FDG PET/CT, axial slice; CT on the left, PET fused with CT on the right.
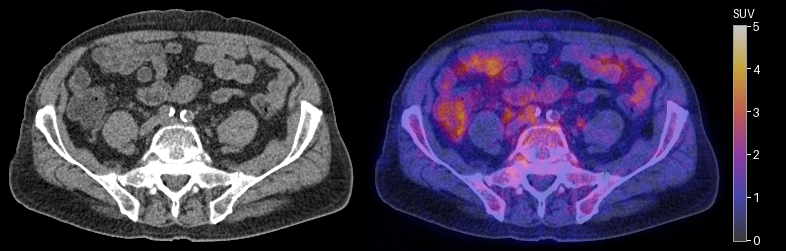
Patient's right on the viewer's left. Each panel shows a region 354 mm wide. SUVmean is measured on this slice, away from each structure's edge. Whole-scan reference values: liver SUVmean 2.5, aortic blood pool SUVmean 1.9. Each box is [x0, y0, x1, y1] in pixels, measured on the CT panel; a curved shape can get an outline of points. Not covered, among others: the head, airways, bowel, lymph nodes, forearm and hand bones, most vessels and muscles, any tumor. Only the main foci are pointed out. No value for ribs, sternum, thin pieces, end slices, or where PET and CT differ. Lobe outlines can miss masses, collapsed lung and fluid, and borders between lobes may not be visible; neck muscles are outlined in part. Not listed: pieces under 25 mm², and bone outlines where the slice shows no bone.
Pelvis.
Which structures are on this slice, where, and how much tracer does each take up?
Left common iliac artery: [180, 109, 195, 121]. Right common iliac artery at [157, 105, 173, 116]. Left common iliac vein: [159, 117, 182, 124]. Right common iliac vein at [139, 116, 159, 136]. Left paraspinal muscles, [182, 196, 205, 224], mean SUV 1.1. Right paraspinal muscles, [142, 196, 170, 224], mean SUV 1.0. The left gluteus maximus is at [234, 199, 285, 219], mean SUV 0.6. Right gluteus maximus at [88, 202, 118, 218]. Left gluteus medius outline 320,131 324,131 328,142 327,168 321,178 312,184 255,201 240,202 249,189 302,159 313,147: mean SUV 0.9. The right gluteus medius is at outline 34,134 38,134 63,163 105,189 113,202 102,201 82,190 43,178 34,165, mean SUV 0.9. Left iliacus muscle outline 293,113 298,113 299,121 290,152 255,172 245,172 240,165 261,153 271,140 282,137: mean SUV 1.0. Left psoas muscle, [217, 111, 256, 148], mean SUV 1.1. The right psoas muscle is at [103, 113, 136, 148], mean SUV 0.9. Right iliacus muscle, outline 63,129 77,148 84,149 95,159 110,166 110,170 99,172 77,158 63,139, mean SUV 0.9. The left iliac bone is at outline 302,100 321,111 312,139 304,150 292,161 249,185 224,218 211,222 209,203 222,196 240,173 261,176 291,152 299,128, mean SUV 1.6. The right iliac bone is at outline 49,103 53,103 59,136 68,153 94,173 102,176 115,174 115,181 138,200 136,221 120,210 117,200 96,179 79,165 63,158 49,144 42,129 35,124 39,109, mean SUV 1.6. The sacrum is at outline 151,160 199,160 211,168 238,175 228,184 192,185 179,197 178,209 174,212 172,200 158,187 123,185 116,178 147,165, mean SUV 1.7. Vertebra, [151, 126, 201, 159], mean SUV 1.9.